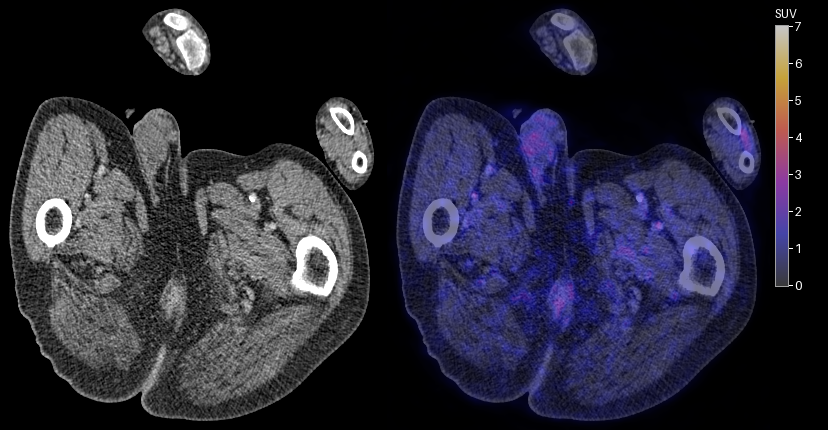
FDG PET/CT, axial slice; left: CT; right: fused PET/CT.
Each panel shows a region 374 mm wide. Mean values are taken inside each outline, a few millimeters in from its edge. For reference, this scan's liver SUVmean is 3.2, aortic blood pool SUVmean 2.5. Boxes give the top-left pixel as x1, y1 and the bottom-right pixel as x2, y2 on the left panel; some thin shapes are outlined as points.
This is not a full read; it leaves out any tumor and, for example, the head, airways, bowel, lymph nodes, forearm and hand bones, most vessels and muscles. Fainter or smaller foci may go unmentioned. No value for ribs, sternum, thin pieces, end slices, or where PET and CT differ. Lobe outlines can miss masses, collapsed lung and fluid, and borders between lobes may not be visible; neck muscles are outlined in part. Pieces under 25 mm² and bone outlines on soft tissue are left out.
Level of the upper thighs, below the pelvic bones.
Left gluteus maximus x1=183 y1=308 x2=319 y2=401: SUVmean 0.6. The right gluteus maximus is at x1=51 y1=273 x2=136 y2=364, SUVmean 0.7. Left femur x1=290 y1=234 x2=337 y2=296: SUVmean 0.9. Right femur, x1=35 y1=198 x2=71 y2=247, SUVmean 0.7.